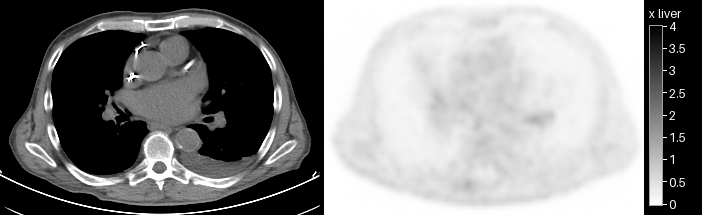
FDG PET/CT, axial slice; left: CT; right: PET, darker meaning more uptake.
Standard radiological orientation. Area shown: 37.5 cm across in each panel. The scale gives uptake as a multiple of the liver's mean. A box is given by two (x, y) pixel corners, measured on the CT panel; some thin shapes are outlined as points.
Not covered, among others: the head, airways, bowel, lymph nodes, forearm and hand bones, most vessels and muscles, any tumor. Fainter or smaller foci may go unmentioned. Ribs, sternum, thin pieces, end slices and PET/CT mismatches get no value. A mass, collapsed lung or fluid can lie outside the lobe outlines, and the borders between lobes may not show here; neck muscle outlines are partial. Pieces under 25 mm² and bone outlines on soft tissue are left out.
The slice passes through the chest.
The lower lobe of the left lung is at (191, 96)-(273, 161), about 0.3 x liver. The lower lobe of the right lung is at (54, 109)-(147, 173), about 0.3 x liver. The middle lobe of the right lung is at (52, 53)-(123, 114), about 0.3 x liver. Upper lobe of the left lung, (182, 28)-(273, 113), about 0.2 x liver. The upper lobe of the right lung is at outline (105, 31) (141, 33) (144, 38) (133, 46) (124, 59) (111, 57) (103, 52) (69, 53) (64, 56) (54, 75) (57, 62) (69, 46) (84, 37). Left atrium (136, 84)-(190, 120): about 0.7 x liver. Aorta (134, 53)-(164, 80) and (177, 128)-(201, 150): about 0.7 x liver. Right ventricular outflow tract where it becomes the main pulmonary artery: (160, 38)-(186, 65). Pulmonary artery: (217, 115)-(224, 124). Left paraspinal muscles, (165, 180)-(197, 197), about 0.5 x liver. The right paraspinal muscles are at (121, 181)-(156, 197), about 0.8 x liver. Left scapula at outline (292, 140) (295, 141) (295, 145) (288, 152) (270, 163) (265, 163) (282, 145). Right scapula: outline (27, 142) (38, 145) (55, 163) (55, 166) (32, 153) (25, 145). Sternum: (143, 19)-(174, 30). Vertebrae (parts of two levels), outline (159, 133) (172, 145) (171, 167) (182, 173) (187, 182) (167, 176) (146, 177) (130, 184) (131, 177) (148, 165) (144, 149) (146, 141) and (156, 179)-(163, 188), about 0.7 x liver. Right ribs at (83, 30)-(90, 35) and (48, 49)-(60, 70) and (45, 92)-(51, 111) and (48, 127)-(59, 149) and (126, 160)-(145, 178) and (71, 168)-(123, 185). Left ribs: (227, 25)-(239, 32) and (262, 48)-(275, 70) and (273, 89)-(280, 111) and (258, 131)-(273, 159) and outline (174, 158) (187, 170) (199, 176) (211, 179) (237, 179) (223, 187) (194, 183) (183, 170) (173, 165).